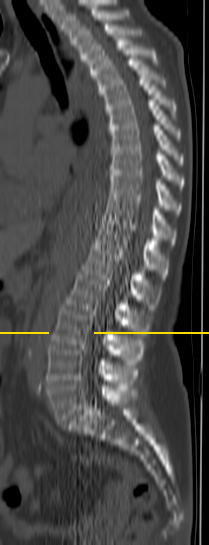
The yellow line on this side view shows where the following axial slice lies.
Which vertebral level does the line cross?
The slice is at L3.
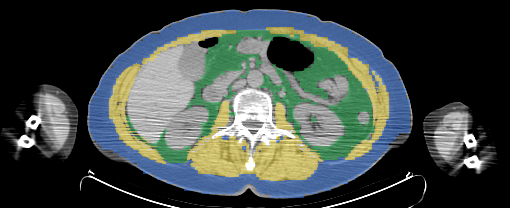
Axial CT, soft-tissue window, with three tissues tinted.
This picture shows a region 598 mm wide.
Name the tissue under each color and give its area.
Yellow: skeletal muscle, 130 cm²
Green: visceral fat, 109 cm²
Blue: subcutaneous fat, 183 cm²